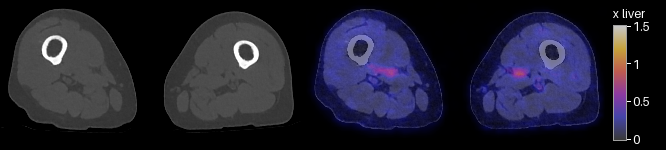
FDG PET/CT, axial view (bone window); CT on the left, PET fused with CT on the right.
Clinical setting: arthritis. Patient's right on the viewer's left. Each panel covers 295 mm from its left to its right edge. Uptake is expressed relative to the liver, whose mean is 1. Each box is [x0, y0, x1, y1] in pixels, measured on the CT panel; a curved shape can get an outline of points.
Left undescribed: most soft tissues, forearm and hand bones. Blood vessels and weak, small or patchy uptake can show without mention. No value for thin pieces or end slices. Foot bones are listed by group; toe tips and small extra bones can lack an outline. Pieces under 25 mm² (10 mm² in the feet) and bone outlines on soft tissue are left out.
The slice passes through the thighs.
Outlined structures:
- Left femur: [233, 38, 260, 68]; mean uptake 0.1 times the liver's
- Right femur: [41, 34, 68, 65]; mean uptake 0.1 times the liver's